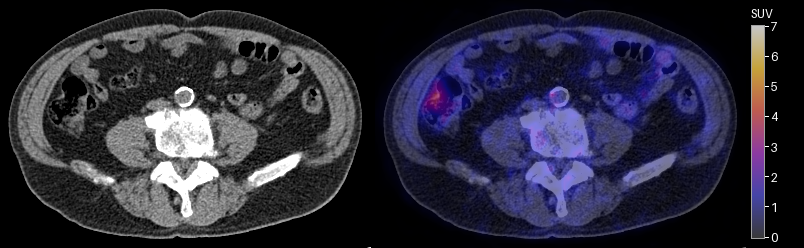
FDG PET/CT, transverse slice; CT on the left, PET fused with CT on the right.
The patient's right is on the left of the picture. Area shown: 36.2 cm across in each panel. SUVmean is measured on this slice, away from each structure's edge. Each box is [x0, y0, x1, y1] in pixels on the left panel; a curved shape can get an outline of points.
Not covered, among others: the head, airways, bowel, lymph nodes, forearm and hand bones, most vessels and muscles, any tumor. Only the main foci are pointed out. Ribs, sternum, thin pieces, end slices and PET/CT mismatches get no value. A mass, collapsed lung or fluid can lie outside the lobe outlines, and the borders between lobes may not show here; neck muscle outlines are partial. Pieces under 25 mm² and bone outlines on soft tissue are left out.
Lower abdomen, at the iliac crests.
[{"structure": "aorta", "location": "[175, 88, 194, 105]", "uptake": "mean SUV 1.3"}, {"structure": "IVC", "location": "[150, 98, 166, 107]"}, {"structure": "left paraspinal muscles", "location": "[195, 181, 244, 222]", "uptake": "mean SUV 0.7"}, {"structure": "right paraspinal muscles", "location": "[118, 180, 178, 224]", "uptake": "mean SUV 0.7"}, {"structure": "left psoas muscle", "location": "[218, 112, 254, 157]", "uptake": "mean SUV 0.6"}, {"structure": "right psoas muscle", "location": "[109, 118, 146, 163]", "uptake": "mean SUV 0.8"}, {"structure": "left iliac bone", "location": "[249, 152, 301, 187]", "uptake": "mean SUV 0.7"}, {"structure": "right iliac bone", "location": "[96, 175, 113, 184]"}, {"structure": "vertebrae (parts of two levels)", "location": "[145, 109, 215, 157] and [152, 161, 172, 179] and [198, 161, 217, 177] and outline 169,169 182,181 195,171 211,177 188,189 191,206 188,216 181,211 182,195 158,180", "uptake": "mean SUV 1.2"}]